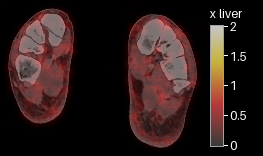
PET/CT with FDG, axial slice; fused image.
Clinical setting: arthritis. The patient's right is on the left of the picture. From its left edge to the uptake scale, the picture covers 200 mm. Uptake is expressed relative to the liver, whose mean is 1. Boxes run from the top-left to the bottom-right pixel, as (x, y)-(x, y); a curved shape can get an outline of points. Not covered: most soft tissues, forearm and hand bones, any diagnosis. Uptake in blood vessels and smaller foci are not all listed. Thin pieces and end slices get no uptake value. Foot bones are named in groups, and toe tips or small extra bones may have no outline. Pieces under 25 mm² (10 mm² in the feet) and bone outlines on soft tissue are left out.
The slice passes through the ankles or feet.
Structures:
Right tarsal and metatarsal bones: (16, 13)-(64, 84); mean uptake 0.1 times the liver's
Left tarsal bones: (139, 18)-(188, 93); mean uptake 0.1 times the liver's